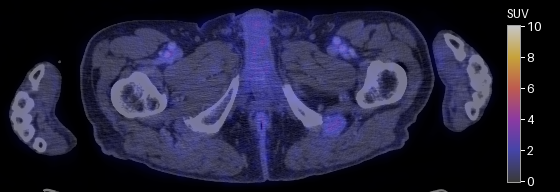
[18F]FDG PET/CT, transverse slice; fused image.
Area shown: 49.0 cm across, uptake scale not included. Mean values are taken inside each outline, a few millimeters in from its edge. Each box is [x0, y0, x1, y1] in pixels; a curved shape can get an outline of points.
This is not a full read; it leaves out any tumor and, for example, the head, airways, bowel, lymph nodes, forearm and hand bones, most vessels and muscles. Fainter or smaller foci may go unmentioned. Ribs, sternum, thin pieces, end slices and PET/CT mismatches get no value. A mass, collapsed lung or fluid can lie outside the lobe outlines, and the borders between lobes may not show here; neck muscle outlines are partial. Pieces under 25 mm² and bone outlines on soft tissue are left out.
The slice passes through the pelvis.
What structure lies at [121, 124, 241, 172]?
Right gluteus maximus, SUVmean 0.8.
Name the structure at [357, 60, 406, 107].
Left femur, SUVmean 0.7.
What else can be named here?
Right iliopsoas: [147, 68, 155, 75]
Right femur: [111, 72, 165, 117]; SUVmean 0.7
Left gluteus maximus: [288, 113, 395, 169]; SUVmean 0.8
Right inferior pubic (ischiopubic) ramus and ischium: outline 236,76 237,92 217,132 191,129 185,120 212,107; SUVmean 1.0
Left inferior pubic (ischiopubic) ramus and ischium: outline 284,83 289,85 305,107 320,116 321,123 307,127 294,115 282,89; SUVmean 1.0